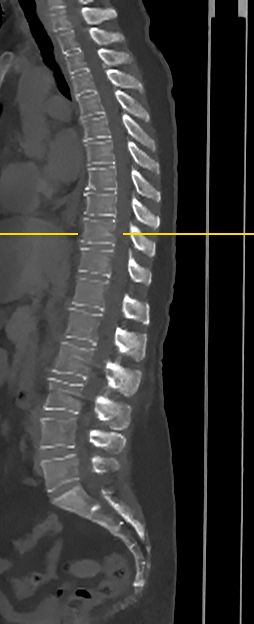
Sagittal CT along the spine; the yellow line, broken over the vertebra, marks the level of the next picture.
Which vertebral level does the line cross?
The line runs through the body of T10.
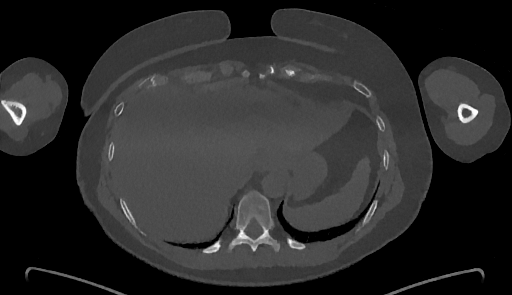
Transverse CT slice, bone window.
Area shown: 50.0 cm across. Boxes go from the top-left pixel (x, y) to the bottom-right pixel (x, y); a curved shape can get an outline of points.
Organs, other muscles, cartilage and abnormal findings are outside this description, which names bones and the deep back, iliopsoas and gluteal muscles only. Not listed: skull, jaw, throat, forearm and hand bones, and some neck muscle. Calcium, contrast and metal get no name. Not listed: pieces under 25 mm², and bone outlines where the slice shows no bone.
T10 vertebra: (229, 191) to (279, 250). The left 6th rib is at (354, 82) to (370, 96). Left 7th rib at (377, 117) to (384, 130). Left 8th rib at (383, 151) to (388, 168). Left 9th rib: (357, 200) to (376, 230). Left 10th rib at (285, 237) to (305, 249). Right 6th rib at (138, 74) to (156, 87). The right 7th rib is at (114, 102) to (123, 116). The right 8th rib is at (109, 143) to (114, 159). Right 9th rib: (120, 199) to (145, 235). Right 10th rib at (203, 240) to (223, 253). Left humerus at (457, 102) to (478, 123). The right humerus is at (0, 98) to (26, 124). Left deep back muscles: (258, 246) to (327, 267). The right deep back muscles are at (200, 246) to (250, 265).